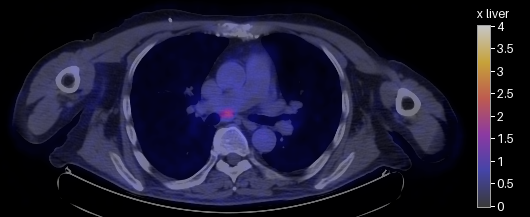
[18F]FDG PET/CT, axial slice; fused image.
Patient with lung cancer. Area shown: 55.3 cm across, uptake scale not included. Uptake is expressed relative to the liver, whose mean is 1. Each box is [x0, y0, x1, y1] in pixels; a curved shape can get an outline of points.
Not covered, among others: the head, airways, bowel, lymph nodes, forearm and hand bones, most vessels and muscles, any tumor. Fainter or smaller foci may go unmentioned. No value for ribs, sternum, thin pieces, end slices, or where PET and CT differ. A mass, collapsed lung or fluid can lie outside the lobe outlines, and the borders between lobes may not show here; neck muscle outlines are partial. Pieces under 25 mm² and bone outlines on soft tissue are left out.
Thoracic level.
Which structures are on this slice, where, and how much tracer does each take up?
On this slice:
Lower lobe of the left lung: [263, 134, 321, 172]; about 0.3 x liver
Lower lobe of the right lung: [142, 123, 214, 178]; about 0.3 x liver
Upper lobe of the left lung: [262, 34, 341, 151]; about 0.2 x liver
Upper lobe of the right lung: [130, 34, 227, 145]; about 0.2 x liver
Aorta: [216, 61, 243, 87] and [252, 128, 275, 152]; about 0.7 x liver
Pulmonary artery: [206, 58, 274, 112] and [278, 122, 290, 132]; about 0.6 x liver
Left paraspinal muscles: [238, 171, 269, 189]; about 0.3 x liver
Right paraspinal muscles: [201, 173, 229, 192]; about 0.4 x liver
Left humerus: [396, 88, 420, 115]; about 0.1 x liver
Right humerus: [56, 66, 79, 92]; about 0.2 x liver
Left scapula: outline 351,153 353,154 352,160 339,176 320,188 316,187
Right scapula: outline 112,153 119,157 124,167 141,184 141,189 135,188 118,171 111,158
Sternum: [220, 23, 255, 38]
Vertebrae (parts of two levels): [216, 127, 248, 155] and [217, 160, 227, 166] and [238, 161, 246, 165] and [217, 163, 250, 180]; about 0.5 x liver
Right ribs: [129, 44, 153, 74] and [124, 97, 130, 118] and [127, 127, 135, 144] and [135, 152, 149, 172] and outline 211,158 215,162 199,183 182,188 170,187 173,183 190,178 202,169
Left ribs: [323, 48, 342, 76] and [342, 94, 348, 114] and [332, 122, 344, 147] and outline 322,155 327,157 322,166 309,177 301,178 306,173 307,169 and [250, 155, 287, 177]
There is a focus of increased uptake in the chest, near the midline, next to the pulmonary artery (up to 1.8 x liver), at [221, 114, 232, 116].